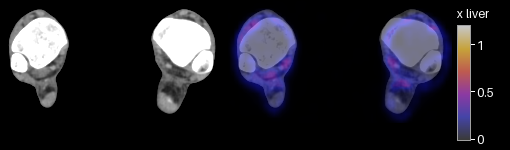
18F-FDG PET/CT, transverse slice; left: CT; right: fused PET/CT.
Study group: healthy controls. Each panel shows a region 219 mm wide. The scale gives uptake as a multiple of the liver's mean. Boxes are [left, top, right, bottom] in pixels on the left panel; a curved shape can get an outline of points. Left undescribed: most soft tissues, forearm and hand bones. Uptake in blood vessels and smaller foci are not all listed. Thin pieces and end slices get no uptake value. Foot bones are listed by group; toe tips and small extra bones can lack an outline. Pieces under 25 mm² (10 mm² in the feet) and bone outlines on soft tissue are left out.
The slice passes through the ankles or feet.
| Structure | Location | Uptake |
|---|---|---|
| left fibula | [191, 50, 212, 72] | mean uptake 0.1 times the liver's |
| right fibula | [11, 53, 27, 72] | mean uptake 0.1 times the liver's |
| left tibia | [154, 18, 210, 66] | mean uptake 0.1 times the liver's |
| right tibia | [12, 18, 66, 68] | mean uptake 0.1 times the liver's |